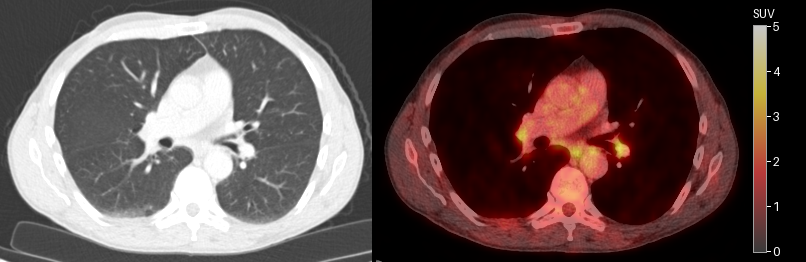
[18F]FDG PET/CT, axial slice (lung window); CT on the left, PET fused with CT on the right.
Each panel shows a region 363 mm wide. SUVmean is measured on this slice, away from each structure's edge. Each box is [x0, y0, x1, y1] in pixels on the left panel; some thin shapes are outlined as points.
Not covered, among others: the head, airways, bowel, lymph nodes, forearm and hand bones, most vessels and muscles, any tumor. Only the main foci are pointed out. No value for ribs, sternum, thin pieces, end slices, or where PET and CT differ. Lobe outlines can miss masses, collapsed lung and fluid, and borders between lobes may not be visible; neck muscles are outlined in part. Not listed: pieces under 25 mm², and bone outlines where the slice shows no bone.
Chest.
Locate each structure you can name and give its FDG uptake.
[{"structure": "left lower lobe", "location": "[215, 144, 319, 223]", "uptake": "SUVmean 0.5"}, {"structure": "right lower lobe", "location": "[63, 139, 191, 218]", "uptake": "SUVmean 0.6"}, {"structure": "left upper lobe", "location": "[195, 30, 322, 149]", "uptake": "SUVmean 0.4"}, {"structure": "right upper lobe", "location": "[54, 36, 205, 156]", "uptake": "SUVmean 0.4"}, {"structure": "aorta", "location": "[205, 150, 231, 178] and [169, 80, 201, 106]", "uptake": "SUVmean 2.1"}, {"structure": "pulmonary artery", "location": "[148, 70, 230, 139] and [242, 145, 253, 156]", "uptake": "SUVmean 2.0"}, {"structure": "left deep back muscles", "location": "[198, 227, 233, 243]", "uptake": "SUVmean 0.9"}, {"structure": "right deep back muscles", "location": "[146, 224, 190, 243]", "uptake": "SUVmean 0.9"}, {"structure": "left scapula", "location": "[321, 153, 345, 193]"}, {"structure": "right scapula", "location": "outline 31,140 35,142 40,152 44,175 51,184 66,196 68,202 45,180 40,167 31,158 29,153"}, {"structure": "sternum", "location": "[174, 22, 205, 34]"}, {"structure": "vertebrae (parts of two levels)", "location": "outline 188,168 201,170 207,176 211,190 205,201 207,212 227,222 227,229 205,221 189,223 185,220 170,226 157,226 158,222 180,209 182,199 175,185 178,176 and [188, 224, 197, 234]", "uptake": "SUVmean 1.7"}, {"structure": "right ribs", "location": "[49, 74, 62, 104] and [46, 128, 54, 146] and [55, 154, 65, 176] and [75, 193, 108, 224] and [152, 194, 178, 223]"}, {"structure": "left ribs", "location": "[302, 54, 321, 87] and [323, 116, 330, 133] and [317, 147, 327, 169] and [295, 182, 313, 213] and [209, 197, 225, 219]"}]